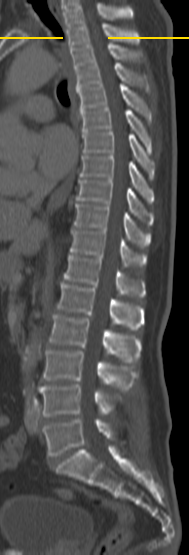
Sagittal CT along the spine; the yellow line, broken over the vertebra, marks the level of the next picture.
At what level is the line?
The slice is at T2.
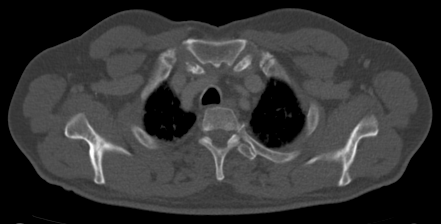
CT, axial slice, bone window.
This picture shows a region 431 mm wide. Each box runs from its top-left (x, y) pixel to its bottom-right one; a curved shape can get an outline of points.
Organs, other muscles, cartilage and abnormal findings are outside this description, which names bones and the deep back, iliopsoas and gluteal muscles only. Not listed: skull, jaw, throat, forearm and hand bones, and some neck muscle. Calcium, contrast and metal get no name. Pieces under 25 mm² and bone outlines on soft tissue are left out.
T2: (202, 106) to (238, 132) and outline (203, 137) (209, 139) (217, 148) (224, 148) (228, 143) (236, 143) (222, 159) (221, 179) (217, 179) (216, 176) (213, 154) (209, 148) (199, 142). The part of T3 is at (237, 143) to (255, 158) and (228, 134) to (238, 142). Left rib 1: (260, 53) to (285, 81). Left rib 2: (307, 105) to (318, 135). The left rib 3 is at outline (241, 125) (248, 136) (265, 148) (277, 153) (298, 153) (293, 158) (279, 162) (257, 154) (242, 138) (239, 132). Right rib 1 at outline (166, 51) (173, 51) (169, 75) (142, 99) (146, 86) (156, 76) (159, 57). Right rib 2 at (133, 126) to (158, 147). The sternum is at (186, 39) to (246, 66). Left clavicle: (233, 53) to (254, 72). Right clavicle: (185, 61) to (204, 74). The left scapula is at outline (368, 114) (376, 118) (378, 132) (359, 141) (348, 183) (339, 184) (342, 166) (337, 161) (328, 163) (321, 159) (310, 166) (310, 160) (316, 155) (340, 146) (354, 126). The right scapula is at outline (75, 113) (83, 113) (98, 132) (109, 136) (129, 154) (109, 151) (103, 155) (102, 183) (93, 179) (88, 144) (65, 134) (65, 123). The left paraspinal muscles are at (225, 153) to (255, 181). The right paraspinal muscles are at (182, 148) to (213, 178).